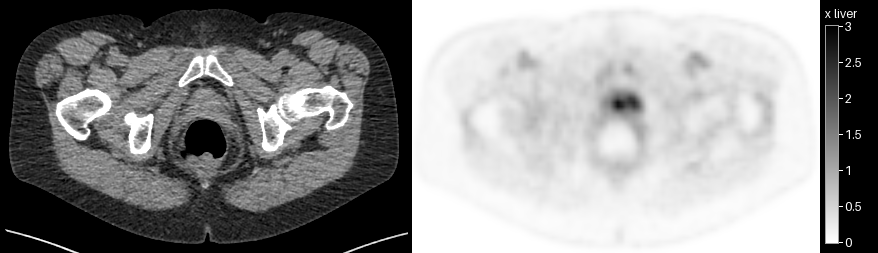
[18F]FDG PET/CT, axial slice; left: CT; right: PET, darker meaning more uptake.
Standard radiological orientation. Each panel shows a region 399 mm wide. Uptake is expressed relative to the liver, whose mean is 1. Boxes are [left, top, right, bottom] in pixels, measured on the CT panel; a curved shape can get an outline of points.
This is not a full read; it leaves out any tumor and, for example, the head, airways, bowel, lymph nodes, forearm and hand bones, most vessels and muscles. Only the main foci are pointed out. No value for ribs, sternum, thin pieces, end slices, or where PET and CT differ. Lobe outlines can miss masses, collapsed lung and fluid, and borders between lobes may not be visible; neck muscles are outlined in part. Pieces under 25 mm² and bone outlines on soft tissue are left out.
The slice passes through the pelvis.
Outlined structures:
Left gluteus maximus: [227, 128, 356, 209]; mean uptake 0.3 times the liver's
Right gluteus maximus: [56, 136, 184, 208]; mean uptake 0.3 times the liver's
Left iliopsoas: [290, 62, 320, 83]; mean uptake 0.4 times the liver's
Right iliopsoas: [90, 67, 115, 87]; mean uptake 0.4 times the liver's
Left acetabulum and ischium: [257, 107, 290, 151]; mean uptake 0.4 times the liver's
Left pubic bone: [205, 52, 233, 86]; mean uptake 0.8 times the liver's
Right ischium: [127, 113, 152, 154]; mean uptake 0.5 times the liver's
Right hip bone: [179, 56, 203, 86]; mean uptake 0.8 times the liver's
Left femur: [277, 86, 352, 129]; mean uptake 0.3 times the liver's
Right femur: [56, 89, 111, 139]; mean uptake 0.2 times the liver's
Further areas of uptake in the abdomen or pelvis: [201, 97, 225, 109]; peak uptake 2.8 times the liver's mean.